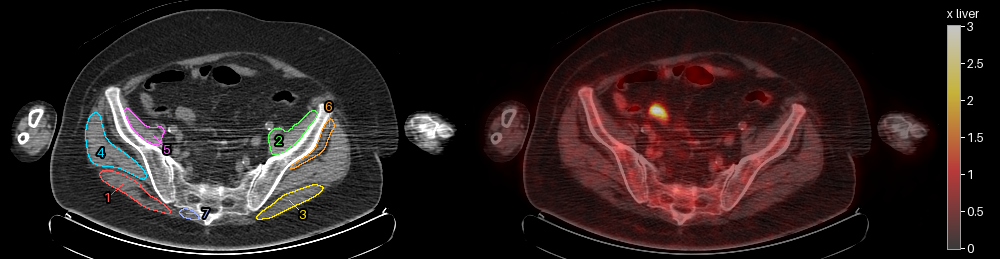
FDG PET/CT, axial view; left: CT; right: fused PET/CT.
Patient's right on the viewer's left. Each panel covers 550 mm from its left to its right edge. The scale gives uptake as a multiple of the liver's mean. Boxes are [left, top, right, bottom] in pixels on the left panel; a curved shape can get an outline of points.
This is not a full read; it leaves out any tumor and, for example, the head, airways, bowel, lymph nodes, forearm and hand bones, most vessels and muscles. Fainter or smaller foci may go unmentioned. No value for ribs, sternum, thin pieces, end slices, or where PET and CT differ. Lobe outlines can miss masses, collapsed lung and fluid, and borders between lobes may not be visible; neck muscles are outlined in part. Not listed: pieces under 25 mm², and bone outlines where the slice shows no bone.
The slice passes through the pelvis.
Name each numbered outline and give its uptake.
1: right gluteus maximus, about 0.3 x liver
2: left iliopsoas muscle, about 0.4 x liver
3: left gluteus maximus, about 0.3 x liver
4: right gluteus medius, about 0.4 x liver
5: right iliopsoas muscle, about 0.4 x liver
6: left gluteus minimus
7: right paraspinal muscles
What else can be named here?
Left iliac artery: [265, 122, 273, 129]
Right iliac artery: [168, 126, 176, 133]
Left iliac vein: [251, 136, 260, 145]
Right iliac vein: [175, 132, 182, 141]
Left paraspinal muscles: [225, 217, 234, 221]
Left gluteus medius: outline 337,128 343,132 347,145 347,164 343,173 333,179 308,180 280,190 282,182 292,172 320,157 328,149 332,134; about 0.4 x liver
Right gluteus minimus: outline 103,104 107,105 116,129 137,152 138,157 110,136 103,115
Left iliac bone: outline 321,104 328,105 332,111 314,147 288,166 267,199 256,210 251,210 249,198 261,173 261,167 303,137 316,119; about 0.6 x liver
Right iliac bone: outline 111,87 118,89 119,102 131,129 166,157 172,192 166,202 155,191 140,152 124,140 116,128 105,95 105,91; about 0.7 x liver
Sacrum: outline 167,158 182,168 183,180 194,186 234,189 241,184 248,172 259,168 248,194 247,213 224,213 205,224 191,208 176,206; about 0.7 x liver
There is increased uptake outside the named organs at [178, 105, 191, 116] (peak above the display maximum of 3 x liver).